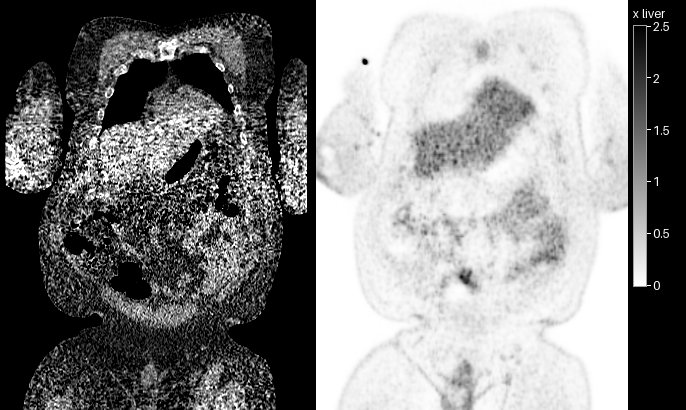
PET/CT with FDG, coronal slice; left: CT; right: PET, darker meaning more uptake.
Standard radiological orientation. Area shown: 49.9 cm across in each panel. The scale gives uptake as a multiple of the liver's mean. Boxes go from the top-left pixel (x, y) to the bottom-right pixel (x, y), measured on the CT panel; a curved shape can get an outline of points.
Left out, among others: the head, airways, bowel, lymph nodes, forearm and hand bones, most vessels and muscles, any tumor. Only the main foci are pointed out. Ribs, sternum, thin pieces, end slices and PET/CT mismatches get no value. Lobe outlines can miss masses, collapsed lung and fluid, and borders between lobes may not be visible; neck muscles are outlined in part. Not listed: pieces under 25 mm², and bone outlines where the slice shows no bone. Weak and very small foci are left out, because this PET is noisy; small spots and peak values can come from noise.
The plane lies in the front part of the trunk.
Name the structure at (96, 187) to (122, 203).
Gallbladder, mean uptake 0.3 times the liver's.
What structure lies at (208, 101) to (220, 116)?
Myocardium.
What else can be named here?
Right middle lobe: (103, 88) to (153, 129); mean uptake 0.1 times the liver's
Liver: (86, 124) to (197, 201); here 1.0 times the whole liver's mean
Right humerus: (5, 142) to (18, 164); mean uptake 0.1 times the liver's
Left upper lobe: (171, 56) to (230, 112); mean uptake 0.2 times the liver's
Sternum: (160, 40) to (174, 59)
Right upper lobe: (116, 63) to (165, 94); mean uptake 0.1 times the liver's
Stomach: (158, 138) to (205, 189); mean uptake 0.1 times the liver's
Right ribs: (105, 86) to (112, 96) and (97, 110) to (103, 116)
Right ventricle: (153, 85) to (215, 123); mean uptake 1.1 times the liver's
Left ribs: (216, 63) to (223, 71) and (229, 85) to (232, 91) and (235, 105) to (239, 113) and (240, 133) to (245, 141)